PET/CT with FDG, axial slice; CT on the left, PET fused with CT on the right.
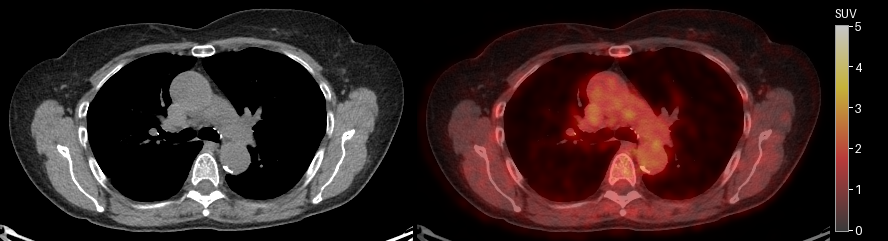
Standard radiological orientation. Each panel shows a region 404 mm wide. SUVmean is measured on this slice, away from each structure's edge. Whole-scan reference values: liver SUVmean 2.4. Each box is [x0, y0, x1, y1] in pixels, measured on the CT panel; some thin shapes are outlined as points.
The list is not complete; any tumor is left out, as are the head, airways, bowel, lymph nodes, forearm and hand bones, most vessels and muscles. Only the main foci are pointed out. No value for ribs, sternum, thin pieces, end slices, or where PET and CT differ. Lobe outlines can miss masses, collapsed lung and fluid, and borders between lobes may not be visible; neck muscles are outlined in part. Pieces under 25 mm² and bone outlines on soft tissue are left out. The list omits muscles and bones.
Chest.
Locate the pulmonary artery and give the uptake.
At [208, 100, 251, 144]; SUVmean 1.9, below the liver.
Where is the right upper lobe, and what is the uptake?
At [88, 54, 196, 177]; SUVmean 0.5, well below the liver.
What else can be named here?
Aorta: [171, 71, 211, 110] and [220, 141, 250, 173]; SUVmean 2.0, below the liver
Left lower lobe: [226, 146, 314, 199]; SUVmean 0.6, well below the liver
Left upper lobe: [203, 47, 325, 150]; SUVmean 0.5, well below the liver
Right lower lobe: [111, 141, 201, 200]; SUVmean 0.6, well below the liver